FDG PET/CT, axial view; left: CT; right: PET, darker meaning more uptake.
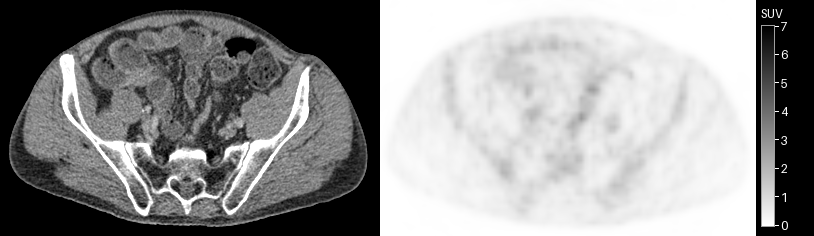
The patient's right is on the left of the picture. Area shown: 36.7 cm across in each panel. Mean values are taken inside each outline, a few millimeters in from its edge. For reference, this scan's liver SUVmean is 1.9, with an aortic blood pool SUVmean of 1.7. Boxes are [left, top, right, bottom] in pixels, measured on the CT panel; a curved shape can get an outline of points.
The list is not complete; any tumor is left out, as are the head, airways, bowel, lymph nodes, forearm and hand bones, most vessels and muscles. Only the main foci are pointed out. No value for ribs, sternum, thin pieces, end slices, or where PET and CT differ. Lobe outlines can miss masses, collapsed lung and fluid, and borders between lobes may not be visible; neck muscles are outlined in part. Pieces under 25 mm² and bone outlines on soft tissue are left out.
The slice passes through the pelvis.
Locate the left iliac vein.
At [222, 126, 236, 136].
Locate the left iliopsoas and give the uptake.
At [240, 65, 301, 137]; SUVmean 0.5.
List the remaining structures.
Right ilium: outline 65,54 73,57 82,116 100,137 124,143 128,159 152,198 147,214 136,210 119,175 63,110 60,57; SUVmean 1.1
Left gluteus medius: outline 330,81 341,92 347,108 349,137 344,151 327,161 305,165 260,184 265,172 280,157 322,130; SUVmean 0.4
Left iliac artery: [234, 118, 244, 127]
Right gluteus minimus: outline 54,72 59,72 61,81 62,110 82,137 60,127 52,116 49,91; SUVmean 0.5
Right iliopsoas: [77, 77, 141, 137]; SUVmean 0.5
Right iliac artery: [143, 106, 150, 113]
Left gluteus maximus: outline 319,169 327,169 329,176 318,187 262,207 249,208 249,202 262,189; SUVmean 0.4
Left gluteus minimus: outline 314,77 327,81 321,124 301,144 285,148 286,142 310,114 308,86; SUVmean 0.4
Sacrum: [126, 143, 247, 211]; SUVmean 0.9
Right iliac vein: [142, 115, 153, 130]
Right gluteus medius: outline 34,95 44,98 58,127 96,155 115,177 65,159 46,159 29,150 25,141 25,121 29,101; SUVmean 0.4
Right deep back muscles: [156, 194, 181, 214]; SUVmean 0.5
Left deep back muscles: [194, 200, 216, 217]; SUVmean 0.5
Left ilium: outline 306,68 309,68 307,117 273,155 245,201 233,213 226,213 223,198 239,174 249,145 272,137 282,127 290,116; SUVmean 1.1
Right gluteus maximus: [54, 166, 127, 207]; SUVmean 0.4